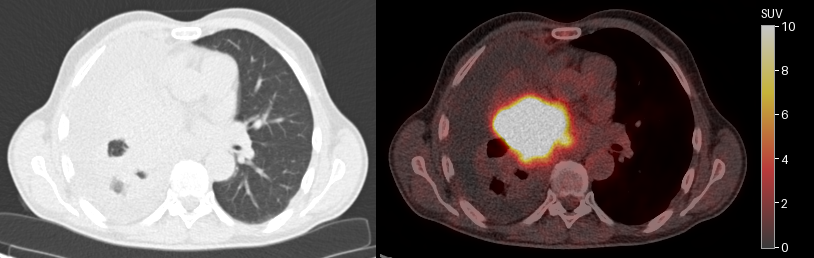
FDG PET/CT, axial slice (lung window); CT on the left, PET fused with CT on the right.
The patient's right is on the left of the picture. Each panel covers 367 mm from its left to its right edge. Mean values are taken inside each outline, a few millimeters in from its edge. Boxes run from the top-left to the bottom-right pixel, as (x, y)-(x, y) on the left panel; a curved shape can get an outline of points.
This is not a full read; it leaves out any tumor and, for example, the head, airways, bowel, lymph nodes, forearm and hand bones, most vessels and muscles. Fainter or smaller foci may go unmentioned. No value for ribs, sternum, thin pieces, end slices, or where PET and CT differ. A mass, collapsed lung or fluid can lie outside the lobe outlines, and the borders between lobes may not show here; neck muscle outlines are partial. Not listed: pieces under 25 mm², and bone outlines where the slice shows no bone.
Thoracic level.
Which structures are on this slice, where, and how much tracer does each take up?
| Structure | Location | Uptake |
|---|---|---|
| left lower lobe | (213, 144)-(310, 223) | SUVmean about 0.4 |
| left upper lobe | (193, 28)-(313, 152) | SUVmean about 0.3 |
| aorta | (205, 150)-(233, 180) and (194, 70)-(202, 98) | SUVmean about 1.4 |
| main pulmonary artery | (202, 56)-(233, 98) | SUVmean about 1.1 |
| pulmonary artery | (245, 145)-(252, 155) | - |
| left deep back muscles | (193, 218)-(230, 240) | SUVmean about 0.7 |
| right deep back muscles | (151, 218)-(184, 237) | SUVmean about 0.7 |
| left scapula | outline (336, 159) (344, 165) (342, 176) (335, 180) (314, 205) (302, 214) (301, 212) (326, 187) | - |
| right scapula | outline (37, 156) (43, 159) (46, 172) (60, 197) (75, 209) (77, 214) (71, 212) (58, 199) (51, 184) (34, 171) (32, 160) | - |
| sternum | (172, 27)-(200, 39) | - |
| vertebrae (parts of two levels) | (177, 162)-(206, 187) and (173, 202)-(184, 210) and (194, 202)-(209, 212) and (170, 208)-(209, 226) | - |
| right ribs | (73, 48)-(102, 86) and (59, 116)-(67, 140) and (62, 158)-(73, 181) and outline (169, 192) (173, 196) (173, 201) (160, 217) (149, 225) (138, 227) (138, 224) (149, 217) (165, 201) and (80, 202)-(105, 227) | - |
| left ribs | (282, 53)-(310, 93) and (313, 130)-(319, 150) and (302, 170)-(313, 192) and (207, 192)-(233, 225) and (263, 211)-(290, 232) | - |
Increased uptake in the chest, right of the midline covers (109, 92)-(198, 168) (peak over SUV 10, where the scale ends).